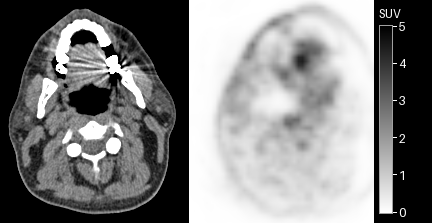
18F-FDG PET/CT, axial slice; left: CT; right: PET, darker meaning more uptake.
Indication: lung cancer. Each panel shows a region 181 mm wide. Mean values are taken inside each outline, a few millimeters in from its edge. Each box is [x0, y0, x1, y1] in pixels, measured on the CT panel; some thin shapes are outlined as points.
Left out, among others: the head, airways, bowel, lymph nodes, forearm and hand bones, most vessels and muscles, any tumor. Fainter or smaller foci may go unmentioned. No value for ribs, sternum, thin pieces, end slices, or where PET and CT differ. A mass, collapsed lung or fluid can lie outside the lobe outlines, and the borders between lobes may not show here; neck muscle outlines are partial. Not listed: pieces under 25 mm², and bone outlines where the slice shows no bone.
Level of the upper cervical spine.
Structures:
Cervical vertebrae (parts of two levels): [80, 121, 108, 138] and [110, 122, 122, 135] and [64, 130, 71, 138] and [107, 138, 120, 152] and [67, 144, 80, 155] and [83, 152, 105, 172]; SUVmean about 1.6
A focus of increased uptake lies at the level of the upper neck, over 4 cm in front of the spine, at [103, 43, 131, 73]; peak SUV 4.4 in this picture. There is a focus of increased uptake at the level of the upper neck, over 4 cm in front of the spine, near the midline (peak SUV 2.9 in this picture), at [91, 71, 99, 79]. A focus of increased uptake lies at the level of the upper neck, far left of the midline, at [135, 93, 139, 100]; peak SUV 2.7 in this picture.